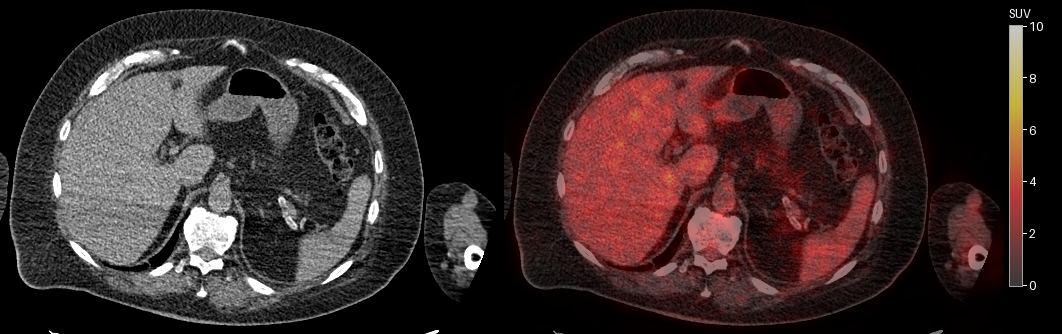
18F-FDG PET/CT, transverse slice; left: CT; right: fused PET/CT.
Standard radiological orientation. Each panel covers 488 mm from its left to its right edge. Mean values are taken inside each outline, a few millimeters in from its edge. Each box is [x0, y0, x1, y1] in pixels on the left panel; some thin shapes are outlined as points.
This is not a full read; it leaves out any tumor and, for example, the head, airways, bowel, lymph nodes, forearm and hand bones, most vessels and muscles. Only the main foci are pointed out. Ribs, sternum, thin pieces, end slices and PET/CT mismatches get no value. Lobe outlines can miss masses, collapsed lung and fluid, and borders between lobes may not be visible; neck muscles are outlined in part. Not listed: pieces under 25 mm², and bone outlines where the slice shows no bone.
Abdomen.
[{"structure": "left adrenal", "location": "[259, 205, 265, 217]"}, {"structure": "liver", "location": "[62, 65, 224, 264]", "uptake": "mean SUV 2.9"}, {"structure": "lower lobe of the right lung", "location": "[149, 228, 178, 264]"}, {"structure": "spleen", "location": "[296, 176, 370, 280]", "uptake": "mean SUV 2.5, similar to the liver"}, {"structure": "stomach with its contents", "location": "[199, 67, 298, 146]", "uptake": "mean SUV 1.2, below the liver"}, {"structure": "aorta", "location": "[208, 185, 231, 212]", "uptake": "mean SUV 1.9, below the liver"}, {"structure": "IVC", "location": "[180, 173, 202, 186]"}, {"structure": "portal or splenic vein", "location": "[282, 199, 296, 217] and [168, 144, 178, 155]"}, {"structure": "left paraspinal muscles", "location": "[208, 273, 256, 307]", "uptake": "mean SUV 0.9"}, {"structure": "right paraspinal muscles", "location": "[142, 270, 198, 292]", "uptake": "mean SUV 0.9"}, {"structure": "left humerus", "location": "[465, 245, 483, 269]", "uptake": "mean SUV 1.2"}, {"structure": "vertebrae (parts of two levels)", "location": "[183, 208, 233, 254] and [191, 256, 222, 274] and [176, 261, 184, 272] and [199, 288, 205, 295]", "uptake": "mean SUV 2.0"}, {"structure": "right ribs", "location": "[91, 73, 108, 93] and [60, 121, 70, 138] and [54, 173, 59, 195] and [69, 241, 96, 266] and [149, 263, 171, 275]"}, {"structure": "left ribs", "location": "[353, 105, 365, 123] and [376, 150, 381, 172] and [369, 201, 378, 221] and [323, 261, 352, 283] and [249, 279, 275, 294]"}]